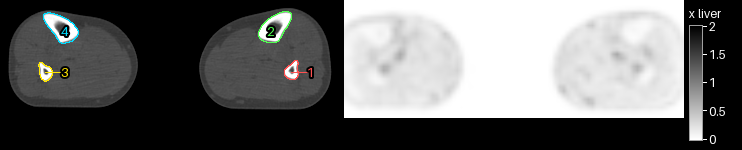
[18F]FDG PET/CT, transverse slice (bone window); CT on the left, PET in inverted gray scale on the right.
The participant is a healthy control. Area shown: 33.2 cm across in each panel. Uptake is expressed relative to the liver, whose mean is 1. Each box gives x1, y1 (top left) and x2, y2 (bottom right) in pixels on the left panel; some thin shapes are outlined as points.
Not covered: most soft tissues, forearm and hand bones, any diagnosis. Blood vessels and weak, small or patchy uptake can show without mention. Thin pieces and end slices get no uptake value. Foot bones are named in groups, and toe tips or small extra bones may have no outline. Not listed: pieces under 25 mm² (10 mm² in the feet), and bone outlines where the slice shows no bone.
Lower legs.
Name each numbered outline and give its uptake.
1: left fibula
2: left tibia, mean uptake 0.2 times the liver's
3: right fibula
4: right tibia, mean uptake 0.3 times the liver's